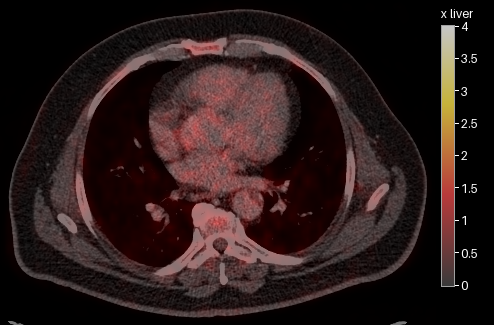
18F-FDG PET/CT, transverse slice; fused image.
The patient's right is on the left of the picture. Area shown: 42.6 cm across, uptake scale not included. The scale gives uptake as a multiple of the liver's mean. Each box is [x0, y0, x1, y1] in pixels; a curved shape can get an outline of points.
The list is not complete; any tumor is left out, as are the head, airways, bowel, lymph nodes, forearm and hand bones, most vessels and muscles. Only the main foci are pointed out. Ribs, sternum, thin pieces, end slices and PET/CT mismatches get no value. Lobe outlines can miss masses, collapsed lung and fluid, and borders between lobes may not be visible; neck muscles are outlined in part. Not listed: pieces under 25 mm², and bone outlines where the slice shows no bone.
The slice passes through the chest.
[{"structure": "lower lobe of the left lung", "location": "[247, 174, 342, 253]", "uptake": "about 0.3 x liver"}, {"structure": "lower lobe of the right lung", "location": "[93, 175, 194, 265]", "uptake": "about 0.3 x liver"}, {"structure": "middle lobe of the right lung", "location": "[84, 63, 177, 199]", "uptake": "about 0.2 x liver"}, {"structure": "upper lobe of the left lung", "location": "[264, 67, 345, 188]", "uptake": "about 0.2 x liver"}, {"structure": "upper lobe of the right lung", "location": "[89, 198, 103, 211]"}, {"structure": "heart muscle", "location": "outline 266,72 275,73 288,90 289,122 282,146 269,157 255,159 246,150 269,139 278,117 278,97 273,87 268,83 253,86 240,113 231,122 221,119 218,110 238,84 252,75", "uptake": "about 0.4 x liver"}, {"structure": "left atrium", "location": "[178, 141, 245, 188]", "uptake": "about 0.6 x liver"}, {"structure": "right atrium", "location": "[147, 103, 179, 156]", "uptake": "about 0.5 x liver"}, {"structure": "left ventricle", "location": "[218, 84, 277, 151]", "uptake": "about 0.5 x liver"}, {"structure": "right ventricle", "location": "[173, 64, 251, 111]", "uptake": "about 0.5 x liver"}, {"structure": "aorta", "location": "[180, 114, 217, 148] and [232, 190, 262, 219]", "uptake": "about 0.6 x liver"}, {"structure": "left paraspinal muscles", "location": "[227, 260, 265, 280]", "uptake": "about 0.3 x liver"}, {"structure": "right paraspinal muscles", "location": "[181, 260, 217, 285]", "uptake": "about 0.3 x liver"}, {"structure": "left scapula", "location": "[367, 184, 387, 209]"}, {"structure": "right scapula", "location": "[58, 214, 76, 233]"}, {"structure": "sternum", "location": "[189, 40, 223, 54]"}, {"structure": "vertebrae (parts of two levels)", "location": "[203, 212, 225, 219] and outline 226,234 231,234 234,238 234,245 242,247 254,255 255,259 252,262 247,262 234,254 224,253 229,241 225,237 216,236 211,241 211,246 217,254 209,254 197,266 189,266 190,261 194,260 206,248 207,238 213,235 and [220, 263, 226, 283]"}, {"structure": "right ribs", "location": "outline 130,63 134,63 138,66 137,68 129,69 106,92 95,106 91,116 87,116 96,95 and outline 78,175 82,180 86,203 91,215 91,228 95,236 84,220 79,206 76,193 and outline 196,230 203,239 202,247 179,270 163,275 158,273 187,251"}, {"structure": "left ribs", "location": "outline 289,54 322,75 336,100 334,97 330,97 326,89 308,71 289,57 284,56 and [344, 150, 354, 206] and outline 241,226 245,236 260,247 274,254 299,258 299,262 284,264 265,261 256,256 236,240 236,232"}]